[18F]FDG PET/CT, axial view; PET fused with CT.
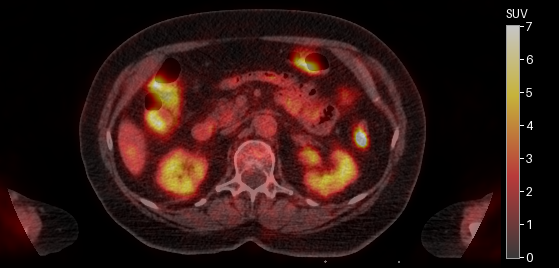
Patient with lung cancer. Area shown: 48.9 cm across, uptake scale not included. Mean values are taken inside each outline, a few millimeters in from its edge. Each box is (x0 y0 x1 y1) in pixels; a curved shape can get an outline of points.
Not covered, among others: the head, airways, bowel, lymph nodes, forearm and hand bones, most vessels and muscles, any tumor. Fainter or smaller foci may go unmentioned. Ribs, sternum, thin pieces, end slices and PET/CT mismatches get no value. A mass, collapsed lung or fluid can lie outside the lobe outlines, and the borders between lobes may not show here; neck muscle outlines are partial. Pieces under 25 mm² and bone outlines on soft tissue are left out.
The slice passes through the abdomen.
[{"structure": "left kidney", "location": "(304 150 357 195)", "uptake": "SUVmean 4.3"}, {"structure": "right kidney", "location": "(156 148 208 192)", "uptake": "SUVmean 4.2"}, {"structure": "liver", "location": "(118 120 145 173)", "uptake": "SUVmean 2.5"}, {"structure": "pancreas", "location": "(209 102 245 126)", "uptake": "SUVmean 1.8"}, {"structure": "aorta", "location": "(253 114 277 136)", "uptake": "SUVmean 2.2"}, {"structure": "inferior vena cava", "location": "(221 124 237 133)"}, {"structure": "left deep back muscles", "location": "(258 197 320 230)", "uptake": "SUVmean 0.9"}, {"structure": "right deep back muscles", "location": "(181 197 246 229)", "uptake": "SUVmean 0.9"}, {"structure": "vertebra", "location": "outline 247,140 262,140 269,145 274,154 272,176 275,183 291,193 278,190 274,196 269,196 258,190 252,201 252,194 246,189 235,195 229,189 216,190 218,185 235,178 235,153", "uptake": "SUVmean 1.9"}, {"structure": "right ribs", "location": "(107 131 111 147) and (139 199 155 207) and (195 199 205 206)"}, {"structure": "left ribs", "location": "(392 127 397 146) and (349 193 366 203) and (307 199 318 204)"}]
On PET there is increased uptake at (320 158 351 185), in or next to the left kidney (peak SUV 5.7 in this picture). Increased uptake in or close to the right kidney lies at (166 160 179 175), (169 179 178 187) and (181 179 190 191); brightest of these: peak SUV 5.5 in this picture.
Further areas of uptake in the abdomen or pelvis: (151 79 176 104), (149 111 164 129), (355 129 366 146) and (295 58 316 70); brightest of these: peak above SUV 7, the top of the scale.